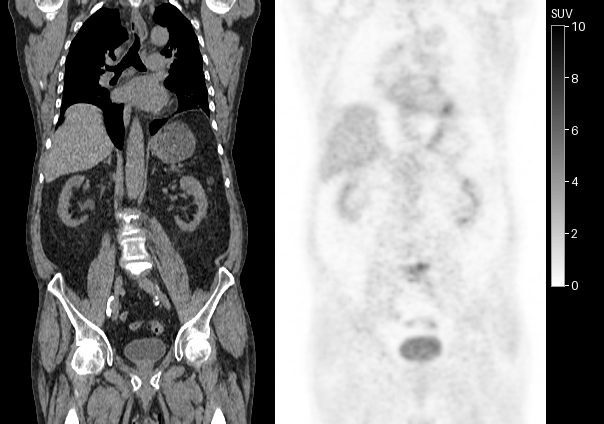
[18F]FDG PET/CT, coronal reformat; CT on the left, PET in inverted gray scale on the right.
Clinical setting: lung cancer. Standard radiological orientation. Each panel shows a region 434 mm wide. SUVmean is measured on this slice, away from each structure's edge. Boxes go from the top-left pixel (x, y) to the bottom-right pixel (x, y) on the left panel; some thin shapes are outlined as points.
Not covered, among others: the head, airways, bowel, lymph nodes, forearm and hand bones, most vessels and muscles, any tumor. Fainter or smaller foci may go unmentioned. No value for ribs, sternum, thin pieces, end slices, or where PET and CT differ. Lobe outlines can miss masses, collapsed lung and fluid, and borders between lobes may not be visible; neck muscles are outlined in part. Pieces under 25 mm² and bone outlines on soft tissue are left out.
The plane lies in the middle of the trunk.
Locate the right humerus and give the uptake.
At (34, 0) to (62, 12); SUVmean about 0.3.
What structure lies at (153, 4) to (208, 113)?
Left upper lobe, SUVmean about 0.5.
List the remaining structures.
Right gluteus medius: (39, 295) to (57, 361); SUVmean about 1.0
Left iliopsoas: outline (153, 221) (160, 225) (172, 247) (177, 251) (190, 295) (199, 287) (207, 287) (214, 276) (217, 278) (212, 294) (194, 311) (188, 320) (180, 320) (178, 310) (159, 273) (157, 253) (151, 239) and (202, 353) to (219, 391); SUVmean about 1.0
Right lower lobe: outline (96, 86) (107, 90) (108, 98) (112, 103) (122, 105) (123, 138) (120, 149) (110, 140) (105, 125) (105, 114) (90, 102) (73, 102) (67, 106) (62, 113) (61, 123) (56, 125) (60, 117) (63, 96) (67, 96) (77, 90) (95, 88); SUVmean about 0.5
Right gluteus minimus: (57, 302) to (71, 355); SUVmean about 1.0
Pancreas: (175, 169) to (177, 172)
Right kidney: (57, 176) to (87, 226); SUVmean about 1.7
Right iliac artery: (107, 296) to (113, 314)
Left ilium and acetabulum: outline (219, 266) (226, 268) (231, 274) (233, 282) (219, 295) (208, 319) (207, 337) (205, 339) (192, 340) (186, 345) (185, 350) (184, 348) (182, 349) (180, 359) (176, 359) (175, 338) (181, 326) (189, 321) (213, 294) (219, 279); SUVmean about 1.0
Stomach: (150, 122) to (194, 162); SUVmean about 1.3
Right iliopsoas: (67, 236) to (113, 324) and (78, 383) to (86, 400); SUVmean about 1.1
Right upper lobe: (65, 8) to (127, 83); SUVmean about 0.3
Left atrium: (119, 79) to (163, 108); SUVmean about 1.9
Left adrenal gland: (152, 163) to (156, 173)
Left gluteus minimus: (212, 298) to (227, 344); SUVmean about 1.0
Liver: (44, 111) to (112, 181); SUVmean about 2.1
Right iliac vein: (112, 276) to (121, 318); SUVmean about 1.4
Pulmonary artery: (146, 54) to (163, 70); SUVmean about 1.6
Right ribs: (91, 2) to (101, 12) and (74, 23) to (81, 31) and (65, 41) to (69, 48) and (60, 56) to (64, 65) and (59, 71) to (62, 80) and (57, 84) to (62, 93) and (56, 98) to (60, 106) and (53, 114) to (57, 123) and (46, 139) to (50, 147) and (39, 173) to (42, 183)
Left lower lobe: (149, 118) to (166, 134) and (178, 107) to (192, 112)
Left kidney: (175, 176) to (207, 230); SUVmean about 2.0
Left iliac vein: outline (141, 278) (148, 278) (153, 281) (156, 288) (164, 293) (169, 302) (168, 309) (164, 307) (155, 294) (146, 292) (140, 286) (139, 280); SUVmean about 1.4
Left pubic bone: (150, 371) to (160, 389); SUVmean about 1.2
Aorta: (125, 114) to (144, 196) and (149, 28) to (168, 44); SUVmean about 1.7
Right femur: (71, 345) to (103, 376) and (65, 407) to (78, 423); SUVmean about 0.7
Right scapula: (45, 11) to (56, 20)
Left ribs: (169, 0) to (180, 8) and (190, 21) to (198, 27) and (198, 36) to (203, 46) and (203, 54) to (207, 63) and (204, 71) to (208, 80) and (208, 86) to (213, 95) and (209, 101) to (213, 110) and (212, 120) to (216, 130) and (218, 144) to (222, 153) and (225, 178) to (228, 187)
Urinary bladder: (124, 338) to (164, 363); peak SUV 5.2 in this picture
Vertebrae (parts of four levels): (128, 0) to (141, 5) and (121, 216) to (135, 234) and (121, 238) to (147, 258) and (125, 263) to (151, 273); SUVmean about 1.5 outside the foci
Right ilium and acetabulum: outline (56, 272) (61, 274) (62, 290) (69, 298) (69, 301) (104, 334) (113, 356) (111, 365) (109, 365) (106, 356) (99, 354) (94, 348) (78, 348) (76, 330) (71, 322) (70, 313) (65, 309) (58, 296) (48, 288) (49, 281); SUVmean about 1.1
Right pubic bone: (131, 375) to (140, 391)
Right adrenal gland: (103, 156) to (109, 164)
Left femur: (185, 338) to (210, 361) and (211, 407) to (224, 423); SUVmean about 0.9
Left gluteus medius: (225, 285) to (243, 339); SUVmean about 1.1
Left humerus: (205, 0) to (235, 14); SUVmean about 0.5
Right middle lobe: (63, 81) to (97, 95)
There is a focus of increased uptake at the edge of the spine (peak SUV 5.6 in this picture), at (141, 265) to (150, 271). A focus of increased uptake lies in the spine, at (135, 270) to (138, 273); peak SUV 4.2 in this picture. At the edge of a vertebra, degenerative change or muscle can take up FDG; infection, inflammation or a tumor can look the same.